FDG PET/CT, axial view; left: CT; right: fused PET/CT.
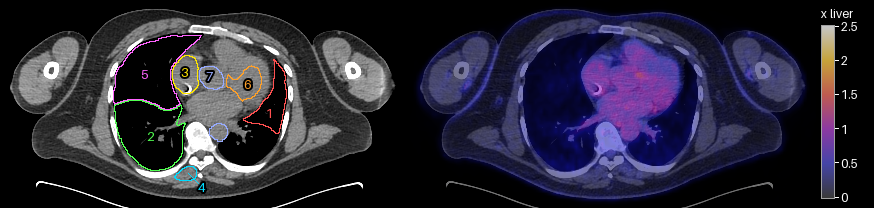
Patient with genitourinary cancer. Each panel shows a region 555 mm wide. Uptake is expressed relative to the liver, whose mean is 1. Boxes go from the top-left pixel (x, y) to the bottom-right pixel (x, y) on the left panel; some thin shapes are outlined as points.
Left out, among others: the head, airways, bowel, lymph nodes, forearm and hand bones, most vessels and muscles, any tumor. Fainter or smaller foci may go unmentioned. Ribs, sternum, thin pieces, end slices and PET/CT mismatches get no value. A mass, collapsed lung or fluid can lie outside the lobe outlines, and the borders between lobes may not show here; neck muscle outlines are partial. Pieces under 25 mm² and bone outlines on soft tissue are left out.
Thoracic level.
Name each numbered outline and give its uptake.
1: left upper lobe, mean uptake 0.2 times the liver's
2: right lower lobe, mean uptake 0.3 times the liver's
3: right atrium, mean uptake 0.8 times the liver's
4: right deep back muscles, mean uptake 0.3 times the liver's
5: right middle lobe, mean uptake 0.2 times the liver's
6: left ventricle, mean uptake 0.8 times the liver's
7: aorta, mean uptake 0.8 times the liver's
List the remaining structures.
Left lower lobe: (218, 120) to (276, 165); mean uptake 0.3 times the liver's
Myocardium: outline (246, 57) (260, 58) (268, 67) (270, 76) (268, 91) (262, 101) (251, 108) (244, 106) (243, 101) (254, 97) (261, 88) (262, 76) (259, 68) (248, 65) (236, 78) (228, 73) (229, 68); mean uptake 0.7 times the liver's
Left atrium: (188, 89) to (240, 120); mean uptake 0.8 times the liver's
Right ventricle: (205, 41) to (247, 68); mean uptake 0.8 times the liver's
Left deep back muscles: (205, 164) to (231, 177); mean uptake 0.3 times the liver's
Left humerus: (345, 62) to (360, 78); mean uptake 0.2 times the liver's
Right humerus: (43, 62) to (58, 78); mean uptake 0.2 times the liver's
Sternum: (190, 25) to (215, 33)
Vertebrae (parts of two levels): (187, 125) to (210, 153) and (190, 158) to (213, 168) and (198, 173) to (202, 177); mean uptake 0.5 times the liver's
Right ribs: (127, 40) to (141, 51) and (111, 63) to (117, 76) and (108, 87) to (112, 102) and (111, 118) to (118, 145) and outline (186, 149) (189, 153) (187, 160) (176, 171) (170, 174) (150, 177) (141, 174) (138, 170) (162, 172) (174, 168) (184, 160) (187, 154)
Left ribs: (245, 37) to (252, 43) and (264, 46) to (277, 54) and (284, 65) to (291, 76) and (288, 87) to (292, 101) and (280, 113) to (287, 141) and outline (214, 147) (215, 153) (229, 163) (243, 167) (262, 165) (258, 169) (251, 171) (229, 169) (214, 156) (212, 152)